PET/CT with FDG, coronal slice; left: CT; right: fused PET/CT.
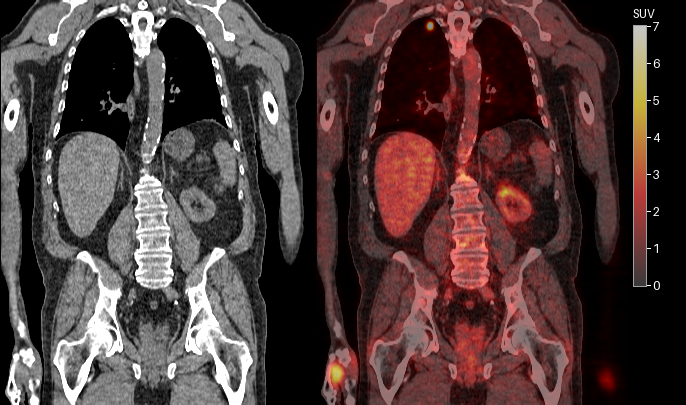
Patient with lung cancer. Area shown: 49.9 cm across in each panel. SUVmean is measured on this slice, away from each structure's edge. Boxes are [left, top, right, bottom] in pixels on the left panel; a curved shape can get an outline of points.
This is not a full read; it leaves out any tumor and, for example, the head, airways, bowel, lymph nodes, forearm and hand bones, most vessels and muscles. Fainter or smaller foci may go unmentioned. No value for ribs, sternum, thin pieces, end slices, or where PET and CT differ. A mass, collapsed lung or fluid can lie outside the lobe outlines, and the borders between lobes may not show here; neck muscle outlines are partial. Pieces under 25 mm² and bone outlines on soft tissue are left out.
The plane lies in the back part of the trunk.
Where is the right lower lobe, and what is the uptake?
At [57, 71, 132, 149]; SUVmean about 0.6.
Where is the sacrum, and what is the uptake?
At [136, 276, 170, 288]; SUVmean about 1.9.
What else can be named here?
Right middle lobe: [66, 92, 74, 95]
Right upper lobe: [68, 17, 132, 93]; SUVmean about 0.5
Right inferior pubic (ischiopubic) ramus: [132, 364, 140, 378]
Right gluteus medius: [53, 262, 88, 342]; SUVmean about 0.8
Left psoas: [165, 191, 201, 282]; SUVmean about 0.9
Left deep back muscles: [147, 0, 166, 10]; SUVmean about 1.1
Right femur: [54, 328, 111, 404]; SUVmean about 0.6
Right ilium and acetabulum: outline 80,251 89,253 101,272 103,282 110,289 114,289 117,292 114,318 121,339 120,351 110,351 115,340 112,336 110,338 105,331 91,329 88,325 96,310 99,287 97,276 90,266 77,258 77,253; SUVmean about 1.1
Left inferior pubic (ischiopubic) ramus: [168, 362, 175, 378]
Left femur: [196, 326, 251, 404]; SUVmean about 0.6
Vertebrae (parts of 10 levels): [138, 0, 146, 8] and [121, 4, 129, 12] and [157, 7, 164, 14] and [132, 11, 153, 20] and [131, 21, 153, 36] and [134, 37, 151, 51] and [136, 52, 148, 57] and [135, 172, 159, 186] and [135, 191, 166, 207] and [135, 212, 168, 231] and [136, 234, 170, 250] and [134, 253, 171, 273]; SUVmean about 2.3
Left scapula: outline 185,0 188,0 191,4 204,4 205,6 215,6 216,0 224,0 224,3 218,7 218,16 223,24 225,31 231,32 234,38 232,40 225,40 221,22 217,20 213,12 208,10 205,6 190,5 189,3 186,3
Spleen: [212, 139, 235, 185]; SUVmean about 1.2
Right psoas: [108, 202, 134, 265]; SUVmean about 1.1
Right humerus: [4, 99, 18, 130]; SUVmean about 1.0
Right ribs: [97, 7, 114, 16] and [120, 19, 127, 25] and [76, 30, 83, 40] and [129, 34, 131, 38] and [68, 47, 74, 55] and [65, 64, 70, 72] and [62, 81, 67, 91] and [58, 99, 64, 111] and [53, 124, 59, 136] and [46, 150, 50, 160] and [47, 176, 50, 183] and [53, 201, 57, 209]
Portal and splenic vein: [196, 156, 208, 162]
Right deep back muscles: [118, 0, 138, 10]
Left gluteus minimus: outline 208,289 213,289 217,292 221,308 231,327 234,328 236,336 229,335 216,318 214,309 208,301; SUVmean about 1.0
Left ilium and acetabulum: outline 214,247 221,247 224,252 213,265 207,268 204,291 213,318 217,321 217,327 194,333 192,336 195,341 196,336 196,342 201,351 188,351 185,350 185,337 188,333 188,324 190,323 192,312 188,289 195,287 200,282 204,264; SUVmean about 1.2
Right iliopsoas: [96, 259, 120, 288]; SUVmean about 1.0
Aorta: [141, 49, 164, 162]; SUVmean about 1.7
Left adrenal gland: [169, 167, 174, 181]
Left iliac vein: [164, 287, 177, 297]
Right scapula: outline 63,0 86,1 74,6 67,18 59,24 56,40 53,46 51,46 49,44 49,34 56,33 59,22 70,10 70,6; SUVmean about 1.1
Left humerus: [263, 92, 277, 125]; SUVmean about 0.9
Left lower lobe: [161, 69, 226, 140]; SUVmean about 0.6
Left upper lobe: [157, 19, 215, 81]; SUVmean about 0.5
Right adrenal gland: [117, 165, 123, 188]
Stomach: [163, 129, 194, 160]; SUVmean about 1.1
Left kidney: [179, 186, 215, 220]; SUVmean about 2.8
Right gluteus minimus: outline 90,289 95,289 96,291 95,308 90,318 78,333 70,338 65,338 79,320 85,296; SUVmean about 0.8
Left gluteus medius: [212, 257, 249, 335]; SUVmean about 0.8
Liver: [58, 133, 118, 237]; SUVmean about 2.5
Left ribs: [155, 19, 164, 25] and [196, 26, 204, 36] and [153, 34, 155, 38] and [207, 43, 213, 51] and [212, 58, 217, 68] and [216, 75, 220, 87] and [220, 96, 226, 106] and [225, 116, 231, 128] and [233, 141, 238, 151] and [240, 165, 243, 173] and [238, 189, 242, 198]
Increased uptake in or close to the left kidney lies at [184, 187, 193, 196]; peak SUV 5.0 in this picture.
A focus of increased uptake lies in the right lung field, in or next to the right upper lobe, at [110, 22, 117, 29]; peak over SUV 7, where the scale ends. A focus of increased uptake lies in or next to an elbow, forearm or hand, at [15, 366, 25, 381]; peak SUV 5.7 in this picture.